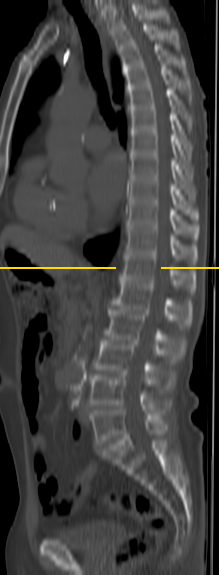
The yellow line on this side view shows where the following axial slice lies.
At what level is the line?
The line crosses the T12 vertebral body.
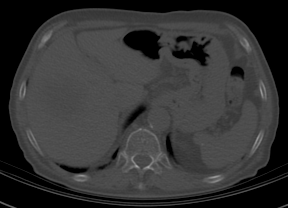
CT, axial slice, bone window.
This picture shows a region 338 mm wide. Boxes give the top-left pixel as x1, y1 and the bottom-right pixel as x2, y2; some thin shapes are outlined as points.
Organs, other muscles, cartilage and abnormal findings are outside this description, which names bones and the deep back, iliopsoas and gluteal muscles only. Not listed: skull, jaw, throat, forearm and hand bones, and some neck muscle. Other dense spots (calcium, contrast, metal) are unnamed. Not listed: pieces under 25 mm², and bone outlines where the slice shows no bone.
The T12 vertebra is at x1=122 y1=129 x2=161 y2=173. Left 9th rib at x1=260 y1=81 x2=266 y2=99. The left 10th rib is at x1=251 y1=131 x2=263 y2=154. Left 11th rib at x1=203 y1=175 x2=223 y2=182. The left 12th rib is at x1=159 y1=154 x2=170 y2=167. The right 9th rib is at x1=19 y1=82 x2=24 y2=99. The right 10th rib is at x1=27 y1=130 x2=41 y2=154. Right 11th rib: x1=72 y1=174 x2=88 y2=181. Left deep back muscles at x1=146 y1=172 x2=193 y2=189. Right deep back muscles at x1=97 y1=170 x2=136 y2=187.